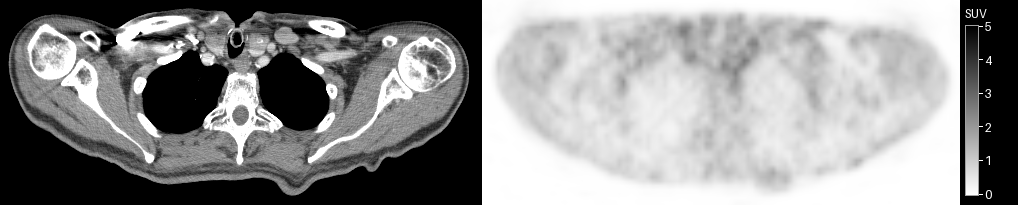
PET/CT with FDG, transverse slice; CT on the left, PET in inverted gray scale on the right.
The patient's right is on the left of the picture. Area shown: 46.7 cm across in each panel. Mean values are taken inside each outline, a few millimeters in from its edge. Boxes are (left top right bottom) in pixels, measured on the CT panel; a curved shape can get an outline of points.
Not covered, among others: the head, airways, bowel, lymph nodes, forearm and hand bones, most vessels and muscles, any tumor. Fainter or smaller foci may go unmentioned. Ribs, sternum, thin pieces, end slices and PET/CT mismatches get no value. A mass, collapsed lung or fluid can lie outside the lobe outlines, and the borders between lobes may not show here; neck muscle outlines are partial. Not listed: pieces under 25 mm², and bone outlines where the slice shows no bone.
Thoracic level.
The left lower lobe is at (281 117 319 128). Left upper lobe (258 54 327 119): SUVmean about 0.6. The right upper lobe is at (143 52 227 131), SUVmean about 0.5. The left thyroid lobe is at (249 35 268 56), SUVmean about 1.5. Right thyroid lobe at (209 36 226 54). The left deep back muscles are at (246 130 274 156), SUVmean about 1.0. Right deep back muscles (200 132 236 156): SUVmean about 1.1. Left clavicle (306 20 344 36): SUVmean about 1.6. Right clavicle, (126 16 199 36) and (206 16 217 24), SUVmean about 0.9. The left humerus is at (398 36 454 91), SUVmean about 1.2. The right humerus is at (27 25 76 79), SUVmean about 1.1. Left scapula outline 393,69 412,90 411,96 387,105 358,136 335,143 309,162 319,149 353,135 372,118 381,85 and (384 37 395 44): SUVmean about 0.8. The right scapula is at outline 79,59 95,68 96,97 104,114 141,144 152,156 150,162 137,144 117,132 82,101 73,86 61,84 and (81 31 99 49), SUVmean about 0.8. Vertebrae (parts of two levels), (223 77 257 106) and outline 228,107 233,107 231,119 237,126 248,120 249,109 253,109 258,118 268,121 273,127 273,131 250,130 242,144 240,162 234,135 227,129 209,128 212,121 225,116, SUVmean about 1.2. Right ribs: (157 52 180 63) and (135 78 145 93) and (203 102 223 125) and (138 114 159 136). Left ribs at (301 60 322 73) and (326 86 336 97) and (257 105 282 127) and (317 114 333 131).